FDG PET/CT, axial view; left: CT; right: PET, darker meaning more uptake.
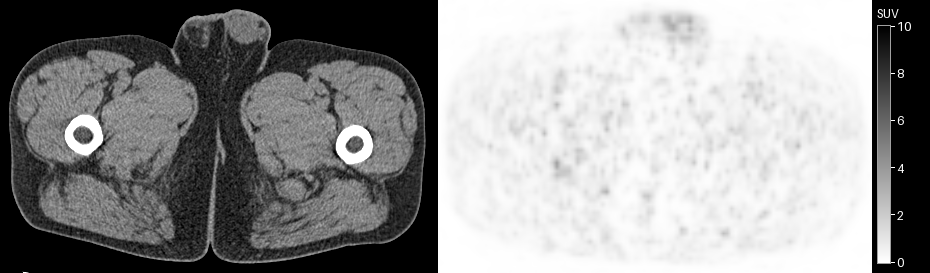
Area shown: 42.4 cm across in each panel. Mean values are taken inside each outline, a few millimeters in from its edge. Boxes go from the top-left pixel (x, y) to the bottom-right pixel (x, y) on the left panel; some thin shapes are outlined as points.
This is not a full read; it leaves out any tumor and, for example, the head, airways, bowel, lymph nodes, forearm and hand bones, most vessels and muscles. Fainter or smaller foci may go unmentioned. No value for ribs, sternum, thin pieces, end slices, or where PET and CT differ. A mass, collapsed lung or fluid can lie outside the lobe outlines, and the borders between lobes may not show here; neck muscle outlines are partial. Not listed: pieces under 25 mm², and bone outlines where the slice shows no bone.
Level of the upper thighs, below the pelvic bones.
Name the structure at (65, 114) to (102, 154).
Right femur, SUVmean 0.8.
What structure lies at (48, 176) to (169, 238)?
Right gluteus maximus, SUVmean 0.5.
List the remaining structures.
Left gluteus maximus: (258, 181) to (381, 245); SUVmean 0.6
Left femur: (336, 125) to (372, 163); SUVmean 0.8